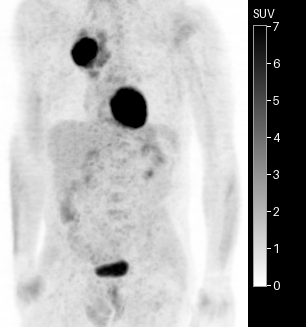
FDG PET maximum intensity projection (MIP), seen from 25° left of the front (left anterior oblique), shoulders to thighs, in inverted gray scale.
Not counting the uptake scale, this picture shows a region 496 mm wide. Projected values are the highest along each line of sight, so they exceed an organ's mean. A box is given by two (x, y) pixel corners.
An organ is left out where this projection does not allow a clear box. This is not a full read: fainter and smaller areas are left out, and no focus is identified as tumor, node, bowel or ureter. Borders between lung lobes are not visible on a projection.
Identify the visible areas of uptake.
Heart (81, 73)-(149, 132): peak above the display maximum of SUV 7. Liver (46, 119)-(141, 197): around SUV 1.8 as projected. Spleen (143, 122)-(179, 155): around SUV 1.4 as projected. Left kidney (129, 134)-(171, 186): SUV up to 4.1 here. Bladder, (92, 256)-(130, 281), peak above the display maximum of SUV 7.
Increased uptake in the chest, right of the midline covers (69, 28)-(111, 80) (peak above the display maximum of SUV 7).